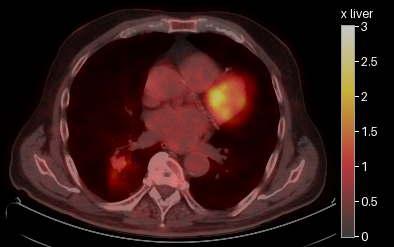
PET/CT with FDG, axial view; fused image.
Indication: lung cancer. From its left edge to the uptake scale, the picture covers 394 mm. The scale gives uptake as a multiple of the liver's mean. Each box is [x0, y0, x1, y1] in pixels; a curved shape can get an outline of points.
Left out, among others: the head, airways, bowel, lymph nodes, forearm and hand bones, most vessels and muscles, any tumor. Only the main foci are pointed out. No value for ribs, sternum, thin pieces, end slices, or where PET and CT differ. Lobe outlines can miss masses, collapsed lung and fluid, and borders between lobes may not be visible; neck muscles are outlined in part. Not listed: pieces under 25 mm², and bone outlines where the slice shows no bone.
Chest.
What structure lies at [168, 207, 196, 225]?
Left deep back muscles, mean uptake 0.3 times the liver's.
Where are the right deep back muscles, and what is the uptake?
At [132, 203, 158, 221]; mean uptake 0.4 times the liver's.
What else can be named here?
Myocardium: [207, 79, 245, 121]; peak uptake 2.4 times the liver's mean
Vertebrae (parts of two levels): [149, 154, 184, 188] and [149, 188, 159, 198] and [167, 191, 179, 200] and [152, 196, 178, 219]; mean uptake 0.6 times the liver's
Right atrium: [145, 78, 151, 93]
Left atrium: [150, 106, 206, 144]; mean uptake 0.7 times the liver's
Right middle lobe: [67, 58, 145, 126]; mean uptake 0.2 times the liver's
Aorta: [151, 66, 184, 97] and [185, 151, 209, 177]; mean uptake 0.7 times the liver's
Left lower lobe: [190, 142, 268, 209]; mean uptake 0.3 times the liver's
Junction of the right ventricular outflow tract and the main pulmonary artery: [184, 55, 218, 89]; mean uptake 0.6 times the liver's
Right ribs: [72, 55, 86, 75] and [61, 90, 68, 107] and [60, 121, 67, 142] and [66, 156, 80, 185] and outline 145,179 149,185 148,190 131,209 109,209 104,206 131,197 142,188
Left scapula: outline 302,161 301,171 295,181 289,182 280,190 266,198 258,198 260,195 269,195 281,188 287,181 292,170
Right lower lobe: [69, 119, 161, 200]; mean uptake 0.3 times the liver's
Left ribs: [239, 38, 254, 52] and [272, 76, 281, 101] and [278, 118, 284, 138] and [265, 153, 277, 177] and outline 185,185 188,186 187,189 189,195 205,213 200,214 189,205 182,194 and [230, 189, 257, 215]
Right scapula: outline 35,155 44,160 59,183 70,188 76,188 78,191 68,190 60,185 51,175 41,173 35,161
Left upper lobe: [188, 33, 278, 155]; mean uptake 0.2 times the liver's
Right upper lobe: [90, 33, 172, 72]; mean uptake 0.1 times the liver's
Sternum: [166, 19, 199, 31]